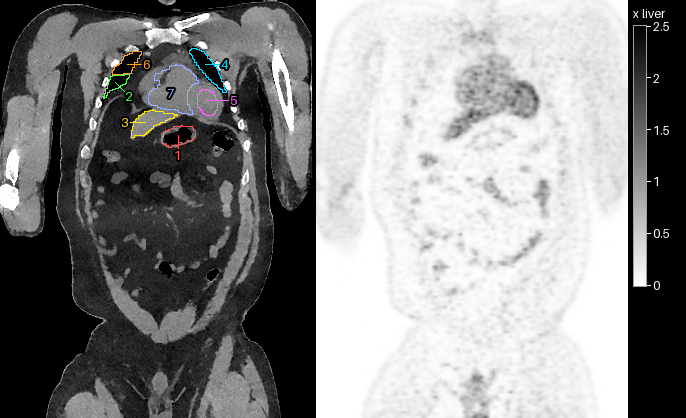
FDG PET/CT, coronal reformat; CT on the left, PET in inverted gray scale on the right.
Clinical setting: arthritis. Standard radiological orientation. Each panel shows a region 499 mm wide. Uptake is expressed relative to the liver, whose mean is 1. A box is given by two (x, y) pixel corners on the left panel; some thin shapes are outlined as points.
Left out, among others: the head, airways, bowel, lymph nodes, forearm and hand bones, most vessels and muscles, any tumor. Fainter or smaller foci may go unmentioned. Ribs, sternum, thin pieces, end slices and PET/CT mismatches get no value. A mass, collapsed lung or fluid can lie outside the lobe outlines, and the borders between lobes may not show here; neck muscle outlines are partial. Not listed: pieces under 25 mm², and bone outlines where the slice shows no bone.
The plane lies in the front part of the trunk.
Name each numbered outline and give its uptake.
1: stomach, mean uptake 0.2 times the liver's
2: right middle lobe
3: liver, mean uptake on this slice 1.1 times the whole liver's mean
4: left upper lobe, mean uptake 0.2 times the liver's
5: left ventricle, mean uptake 1.0 times the liver's
6: right upper lobe, mean uptake 0.2 times the liver's
7: right ventricle, mean uptake 0.8 times the liver's
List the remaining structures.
Myocardium: (188, 83)-(222, 119); mean uptake 1.1 times the liver's
Right atrium: (140, 74)-(153, 90); mean uptake 0.6 times the liver's
Left clavicle: (175, 13)-(209, 30); mean uptake 0.3 times the liver's
Right clavicle: (146, 21)-(151, 27)
Left humerus: (272, 48)-(293, 132); mean uptake 0.3 times the liver's
Right humerus: (5, 149)-(17, 197); mean uptake 0.3 times the liver's
Sternum: (147, 28)-(179, 47)
Right ribs: (126, 45)-(135, 50) and (110, 60)-(117, 67) and (102, 78)-(107, 87) and (96, 98)-(100, 107) and (89, 118)-(95, 129) and (80, 145)-(88, 154)
Left ribs: (197, 43)-(206, 49) and (214, 61)-(220, 69) and (224, 81)-(229, 90) and (230, 103)-(235, 112) and (238, 120)-(243, 128) and (244, 140)-(248, 150) and (242, 170)-(248, 183)